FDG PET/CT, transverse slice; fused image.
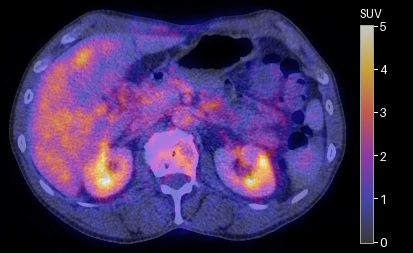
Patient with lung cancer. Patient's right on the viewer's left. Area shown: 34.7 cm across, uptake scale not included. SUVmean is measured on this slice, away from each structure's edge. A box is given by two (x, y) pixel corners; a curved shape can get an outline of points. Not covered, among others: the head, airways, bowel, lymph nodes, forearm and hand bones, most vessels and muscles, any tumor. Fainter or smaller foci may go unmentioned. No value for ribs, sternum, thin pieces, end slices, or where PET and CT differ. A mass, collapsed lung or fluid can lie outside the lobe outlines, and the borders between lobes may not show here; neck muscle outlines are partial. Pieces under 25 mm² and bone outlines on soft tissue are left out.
The slice passes through the abdomen.
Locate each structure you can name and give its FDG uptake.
Anatomy and uptake:
Left adrenal: (210, 116)-(224, 124)
Gallbladder: (105, 94)-(112, 101)
Left kidney: (214, 145)-(275, 196); mean SUV 2.6
Right kidney: (83, 147)-(132, 196); mean SUV 3.2
Liver: (26, 31)-(179, 195); mean SUV 2.2
Pancreas: outline (186, 76) (212, 76) (218, 84) (210, 93) (180, 84) (159, 90) (142, 104) (143, 94) (154, 85) (168, 77) and (246, 131)-(276, 146); mean SUV 1.0
Spleen: (288, 139)-(321, 189) and (307, 99)-(322, 130)
Aorta: (171, 107)-(192, 126); mean SUV 2.2
IVC: (134, 113)-(158, 127)
Portal or splenic vein: (142, 85)-(192, 112); mean SUV 1.9
Left paraspinal muscles: (183, 193)-(267, 229); mean SUV 0.7
Right paraspinal muscles: (82, 196)-(170, 232); mean SUV 0.7
Left psoas muscle: (202, 153)-(213, 178)
Right psoas muscle: (136, 159)-(147, 183)
Vertebra: (146, 132)-(198, 176) and outline (193, 180) (195, 183) (192, 184) (189, 192) (185, 192) (179, 197) (179, 215) (182, 221) (176, 223) (174, 221) (176, 218) (174, 197) (170, 193) (163, 192) (162, 188) (169, 187) (179, 190) (183, 185) (190, 184); mean SUV 2.3
Right ribs: (34, 61)-(44, 72) and (25, 90)-(32, 103) and (19, 134)-(24, 150) and (40, 180)-(52, 193) and (79, 202)-(90, 206)
Left ribs: (322, 74)-(327, 83) and (327, 100)-(332, 113) and (328, 144)-(335, 159) and (293, 190)-(307, 201) and (251, 204)-(266, 209)
Increased uptake in or close to the left kidney lies at (245, 176)-(256, 185) and (259, 157)-(266, 167); brightest of these: peak above the display maximum of SUV 5. Increased uptake in or close to the right kidney lies at (97, 154)-(112, 186); peak above the display maximum of SUV 5.